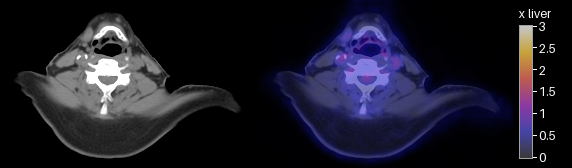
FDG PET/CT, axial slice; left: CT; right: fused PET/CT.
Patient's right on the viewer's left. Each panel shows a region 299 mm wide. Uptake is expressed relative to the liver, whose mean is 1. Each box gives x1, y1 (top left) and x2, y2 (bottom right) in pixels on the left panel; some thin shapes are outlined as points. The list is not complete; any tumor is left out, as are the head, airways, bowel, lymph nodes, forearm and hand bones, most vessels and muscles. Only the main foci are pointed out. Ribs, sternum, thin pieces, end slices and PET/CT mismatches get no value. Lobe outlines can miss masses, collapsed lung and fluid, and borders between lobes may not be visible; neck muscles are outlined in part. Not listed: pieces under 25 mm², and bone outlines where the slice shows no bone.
The slice passes through the middle of the neck.
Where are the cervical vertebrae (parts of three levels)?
At x1=103 y1=59 x2=112 y2=62 and x1=86 y1=59 x2=129 y2=101 and x1=101 y1=105 x2=105 y2=113.
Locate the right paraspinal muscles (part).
At x1=87 y1=98 x2=93 y2=104.
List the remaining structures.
Left paraspinal muscles (part): x1=114 y1=97 x2=126 y2=110